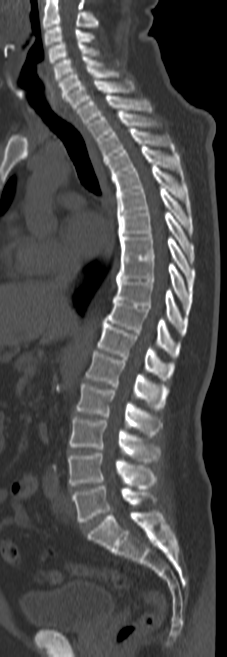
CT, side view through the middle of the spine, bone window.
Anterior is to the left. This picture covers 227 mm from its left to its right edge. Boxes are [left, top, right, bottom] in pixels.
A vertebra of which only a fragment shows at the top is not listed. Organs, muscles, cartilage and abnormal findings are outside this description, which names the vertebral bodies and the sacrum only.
C2 at [43, 0, 59, 29] (cut by the top edge). The C3 vertebra is at [45, 28, 61, 42]. C4 at [49, 45, 65, 59]. C5: [54, 61, 70, 76]. The C6 vertebra is at [61, 75, 78, 90]. C7 at [68, 89, 86, 106]. T1: [79, 104, 98, 120]. T2: [89, 120, 110, 137]. T3 at [99, 136, 119, 156]. T4 at [108, 154, 130, 173]. T5 at [115, 172, 139, 192]. T6: [120, 192, 146, 212]. T7 at [118, 213, 149, 233]. T8 at [122, 237, 153, 257]. T9 at [120, 259, 153, 279]. T10 at [118, 282, 153, 305]. The T11 vertebra is at [110, 304, 145, 329]. T12 at [99, 326, 134, 355]. The L1 vertebra is at [87, 354, 123, 383]. The L2 vertebra is at [78, 384, 112, 413]. L3 at [70, 420, 106, 446]. The L4 vertebra is at [68, 453, 102, 483]. The L5 vertebra is at [73, 487, 108, 521]. Sacrum and coccyx at [87, 510, 184, 647].